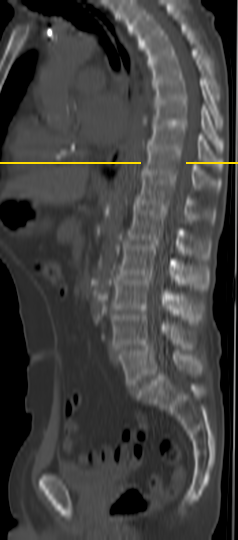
Sagittal CT along the spine; the yellow line, broken over the vertebra, marks the level of the next picture.
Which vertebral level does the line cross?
The line runs through the body of T11.
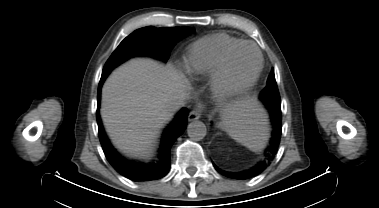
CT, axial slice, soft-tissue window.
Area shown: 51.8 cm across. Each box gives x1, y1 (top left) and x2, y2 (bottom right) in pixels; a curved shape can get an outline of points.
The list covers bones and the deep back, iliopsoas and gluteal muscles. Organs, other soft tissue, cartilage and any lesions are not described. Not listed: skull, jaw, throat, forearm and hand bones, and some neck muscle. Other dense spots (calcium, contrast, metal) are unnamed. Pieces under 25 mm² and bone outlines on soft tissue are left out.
Part of T10 at x1=188 y1=181 x2=195 y2=196. The T11 vertebra is at x1=173 y1=142 x2=212 y2=185. Left 5th rib: x1=253 y1=31 x2=263 y2=47. Left 6th rib at x1=274 y1=67 x2=279 y2=83. Left 7th rib at x1=281 y1=99 x2=286 y2=113. Left 8th rib at x1=282 y1=123 x2=286 y2=135. Left 9th rib: x1=276 y1=147 x2=283 y2=161. The left 10th rib is at x1=247 y1=175 x2=263 y2=185. Left 11th rib at x1=207 y1=164 x2=219 y2=177. Right 5th rib at x1=114 y1=32 x2=124 y2=48. Right 6th rib at x1=95 y1=67 x2=100 y2=82. Right 7th rib at x1=92 y1=100 x2=96 y2=113. The right 8th rib is at x1=93 y1=123 x2=97 y2=135. Right 9th rib: x1=97 y1=146 x2=105 y2=163. The right 10th rib is at x1=118 y1=177 x2=136 y2=187. The right 11th rib is at x1=162 y1=165 x2=176 y2=181. The sternum is at x1=176 y1=16 x2=209 y2=24. Left humerus: x1=337 y1=120 x2=355 y2=138. Right humerus: x1=23 y1=120 x2=42 y2=140. Left deep back muscles: x1=196 y1=181 x2=237 y2=194. Right deep back muscles at x1=153 y1=183 x2=188 y2=194.